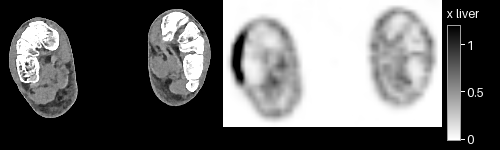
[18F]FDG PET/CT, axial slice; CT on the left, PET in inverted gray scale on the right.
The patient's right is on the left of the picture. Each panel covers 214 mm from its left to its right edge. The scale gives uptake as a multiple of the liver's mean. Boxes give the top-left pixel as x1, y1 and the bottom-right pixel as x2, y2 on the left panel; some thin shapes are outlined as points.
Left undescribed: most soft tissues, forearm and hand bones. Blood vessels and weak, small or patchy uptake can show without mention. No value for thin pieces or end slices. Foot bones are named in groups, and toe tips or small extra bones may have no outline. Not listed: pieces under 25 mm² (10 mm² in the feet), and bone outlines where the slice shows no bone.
Ankle or foot level.
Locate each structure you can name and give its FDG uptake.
| Structure | Location | Uptake |
|---|---|---|
| left tarsal and metatarsal bones | x1=162 y1=12 x2=204 y2=91 | - |
| right tarsal bones | x1=16 y1=21 x2=58 y2=82 | about 0.2 x liver |
Focal uptake in the right ankle or foot, next to the right tarsal bones, at x1=9 y1=32 x2=23 y2=83: peak above the display maximum of 1.2 x liver. A blood vessel, other physiologic uptake, inflammation or a lesion can look like this.